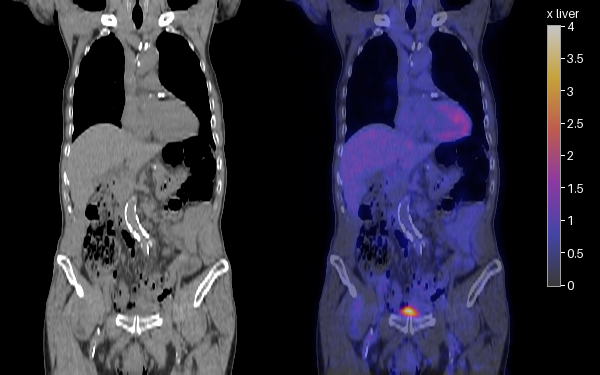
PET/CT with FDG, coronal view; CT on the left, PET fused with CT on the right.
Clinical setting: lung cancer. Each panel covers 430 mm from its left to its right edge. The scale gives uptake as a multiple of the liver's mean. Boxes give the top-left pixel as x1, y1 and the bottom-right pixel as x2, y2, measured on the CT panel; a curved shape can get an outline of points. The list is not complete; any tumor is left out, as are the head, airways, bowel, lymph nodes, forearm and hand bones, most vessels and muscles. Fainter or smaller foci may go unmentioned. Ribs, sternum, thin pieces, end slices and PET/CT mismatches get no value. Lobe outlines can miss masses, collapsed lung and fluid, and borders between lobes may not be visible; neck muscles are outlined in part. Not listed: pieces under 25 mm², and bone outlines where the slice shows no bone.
The plane lies in the middle of the trunk.
| Structure | Location | Uptake |
|---|---|---|
| urinary bladder | x1=130 y1=309 x2=151 y2=315 | peak uptake 3.9 times the liver's mean |
| gallbladder | x1=100 y1=175 x2=108 y2=180 | - |
| liver | x1=68 y1=125 x2=163 y2=211 | mean uptake on this slice 1.0 times the whole liver's mean |
| right middle lobe | x1=73 y1=91 x2=124 y2=136 | mean uptake 0.2 times the liver's |
| left upper lobe | x1=157 y1=31 x2=213 y2=143 | mean uptake 0.2 times the liver's |
| right upper lobe | x1=74 y1=34 x2=123 y2=93 | mean uptake 0.2 times the liver's |
| pancreas | x1=115 y1=172 x2=132 y2=193 and x1=152 y1=162 x2=166 y2=180 | mean uptake 0.7 times the liver's |
| stomach | x1=156 y1=162 x2=187 y2=196 and x1=162 y1=144 x2=178 y2=152 | mean uptake 0.8 times the liver's |
| left thyroid lobe | x1=139 y1=16 x2=149 y2=33 | - |
| right thyroid lobe | x1=125 y1=16 x2=135 y2=30 | - |
| myocardium | outline 162,100 182,100 195,112 198,119 198,130 193,136 185,136 184,140 162,140 161,136 156,136 152,130 152,119 154,119 162,133 169,134 170,137 189,134 194,127 194,119 191,118 185,108 182,108 181,105 161,105 | - |
| right atrium | x1=120 y1=100 x2=150 y2=136 | mean uptake 0.8 times the liver's |
| left ventricle | x1=151 y1=103 x2=193 y2=136 | mean uptake 1.1 times the liver's |
| right ventricle | x1=144 y1=128 x2=151 y2=136 | - |
| aorta | x1=125 y1=194 x2=146 y2=240 and x1=139 y1=50 x2=158 y2=71 and x1=141 y1=100 x2=153 y2=111 | mean uptake 0.7 times the liver's |
| left external iliac or femoral artery | x1=168 y1=297 x2=172 y2=302 | - |
| left common iliac artery | x1=149 y1=241 x2=154 y2=243 | - |
| right common iliac artery | x1=141 y1=241 x2=147 y2=255 | - |
| right iliac artery | x1=104 y1=287 x2=110 y2=296 | - |
| left external iliac or femoral vein | x1=163 y1=300 x2=171 y2=315 | - |
| right external iliac or femoral vein | x1=106 y1=294 x2=110 y2=311 | - |
| pulmonary artery | x1=139 y1=72 x2=159 y2=90 | mean uptake 0.8 times the liver's |
| left gluteus medius | x1=215 y1=281 x2=231 y2=315 | mean uptake 0.2 times the liver's |
| left gluteus minimus | x1=207 y1=278 x2=221 y2=321 | mean uptake 0.2 times the liver's |
| right gluteus minimus | x1=60 y1=272 x2=67 y2=296 | - |
| left iliopsoas | x1=174 y1=272 x2=206 y2=343 | mean uptake 0.3 times the liver's |
| right iliopsoas | x1=73 y1=275 x2=102 y2=340 | mean uptake 0.5 times the liver's |
| left ilium | outline 224,259 228,268 226,271 222,271 221,274 216,275 210,284 209,290 203,294 199,305 194,305 196,291 199,290 200,284 210,274 211,269 218,266 219,262 223,262 | mean uptake 0.3 times the liver's |
| left pubic bone | x1=136 y1=316 x2=161 y2=333 | mean uptake 0.6 times the liver's |
| right ilium | outline 58,256 66,256 69,259 74,280 81,287 82,296 78,296 75,284 70,283 68,280 65,269 59,265 | mean uptake 0.3 times the liver's |
| right pubic bone | x1=116 y1=316 x2=135 y2=333 | mean uptake 0.5 times the liver's |
| left clavicle | x1=159 y1=12 x2=173 y2=24 | - |
| right clavicle | x1=102 y1=16 x2=116 y2=24 | - |
| right ribs | x1=97 y1=28 x2=108 y2=36 and x1=85 y1=47 x2=88 y2=55 and x1=75 y1=69 x2=78 y2=77 and x1=70 y1=87 x2=73 y2=96 and x1=69 y1=109 x2=72 y2=118 and x1=69 y1=125 x2=72 y2=133 and x1=65 y1=147 x2=69 y2=155 and x1=64 y1=172 x2=68 y2=183 | - |
| left ribs | x1=166 y1=28 x2=178 y2=33 and x1=189 y1=44 x2=193 y2=49 and x1=200 y1=62 x2=203 y2=71 and x1=207 y1=81 x2=210 y2=90 and x1=210 y1=100 x2=213 y2=108 and x1=210 y1=116 x2=214 y2=127 and x1=213 y1=134 x2=217 y2=146 and x1=217 y1=156 x2=220 y2=168 and x1=217 y1=181 x2=220 y2=193 | - |